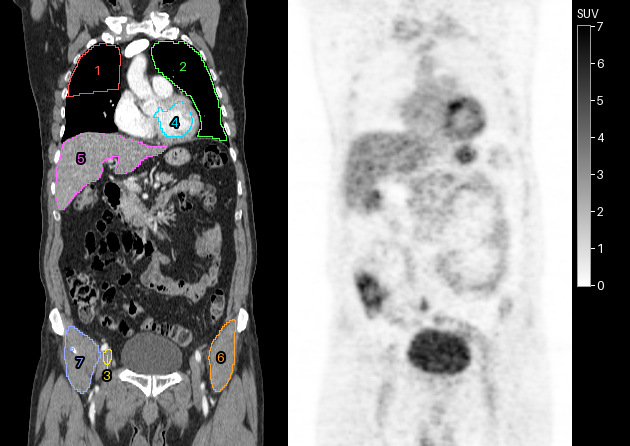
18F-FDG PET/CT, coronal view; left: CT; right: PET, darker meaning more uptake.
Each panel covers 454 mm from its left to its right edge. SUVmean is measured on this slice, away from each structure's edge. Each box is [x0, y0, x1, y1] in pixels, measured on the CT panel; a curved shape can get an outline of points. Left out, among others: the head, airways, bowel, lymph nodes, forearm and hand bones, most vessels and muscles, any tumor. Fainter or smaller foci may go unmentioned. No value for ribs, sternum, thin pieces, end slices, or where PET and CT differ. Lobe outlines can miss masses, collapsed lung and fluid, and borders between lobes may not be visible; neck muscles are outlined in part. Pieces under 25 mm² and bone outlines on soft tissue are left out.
The plane lies in the middle of the trunk.
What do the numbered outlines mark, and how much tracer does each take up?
1: upper lobe of the right lung, mean SUV 0.4
2: upper lobe of the left lung, mean SUV 0.5
3: right external iliac or femoral vein, mean SUV 1.2
4: left ventricle, mean SUV 3.1
5: liver, mean SUV 2.8
6: left iliopsoas muscle, mean SUV 0.7
7: right iliopsoas muscle, mean SUV 0.7
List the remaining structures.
Bladder: [121, 335, 181, 372]; SUV up to 6.6 here
Lower lobe of the left lung: [222, 139, 228, 145]
Lower lobe of the right lung: [99, 131, 104, 132]
Middle lobe of the right lung: [62, 90, 119, 140]; mean SUV 0.5
Pancreas: [119, 187, 142, 222] and [155, 172, 171, 185]; mean SUV 1.9
Stomach with its contents: [164, 148, 189, 166]; mean SUV 4.0
Heart muscle: outline 172,94 181,94 189,97 199,116 199,125 195,134 189,140 179,141 178,143 166,143 158,140 152,132 151,118 157,118 159,128 166,137 183,137 190,130 193,118 185,102 177,100 166,110 163,110 160,106 162,99; mean SUV 3.2
Right atrium: [113, 92, 147, 136]; mean SUV 2.2
Right ventricle: [143, 118, 151, 136]
Aorta: [127, 56, 157, 113]; mean SUV 2.1
Left external iliac or femoral artery: [195, 349, 200, 361]
Right external iliac artery: [101, 343, 107, 349]
Left external iliac or femoral vein: [190, 356, 200, 389]; mean SUV 1.7
Portal or splenic vein: [123, 180, 140, 190] and [107, 159, 112, 164] and [153, 184, 159, 188]
Pulmonary trunk: [151, 77, 171, 98]; mean SUV 1.9
Left pubis: [152, 373, 180, 396]; mean SUV 1.7
Left iliac bone: [237, 307, 246, 331]; mean SUV 1.1
Right pubis: [119, 369, 150, 396]; mean SUV 1.6
Right iliac bone: [49, 307, 63, 334]; mean SUV 1.1
Left clavicle: [150, 11, 168, 31]; mean SUV 1.6
Right clavicle: [105, 17, 125, 33]; mean SUV 1.8
Sternum: [126, 19, 157, 36] and [116, 36, 119, 38]
Right ribs: [102, 34, 112, 42] and [87, 39, 95, 48] and [73, 54, 79, 63] and [65, 71, 70, 80] and [62, 88, 67, 98] and [61, 107, 64, 117] and [60, 126, 64, 136] and [54, 150, 59, 162] and [52, 184, 53, 192] and [54, 210, 59, 218]
Left ribs: [162, 28, 176, 38] and [182, 36, 191, 44] and [200, 51, 206, 59] and [210, 69, 215, 80] and [216, 86, 220, 96] and [221, 105, 225, 115] and [223, 124, 229, 134] and [230, 148, 234, 160] and [238, 182, 240, 192] and [235, 210, 241, 215]
There is also increased uptake at [69, 275, 93, 306] (SUV up to 6.5 here), outside the named organs.